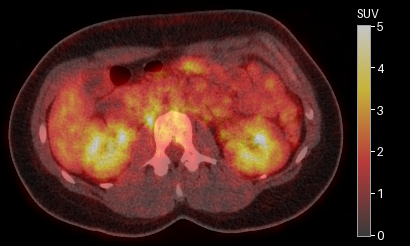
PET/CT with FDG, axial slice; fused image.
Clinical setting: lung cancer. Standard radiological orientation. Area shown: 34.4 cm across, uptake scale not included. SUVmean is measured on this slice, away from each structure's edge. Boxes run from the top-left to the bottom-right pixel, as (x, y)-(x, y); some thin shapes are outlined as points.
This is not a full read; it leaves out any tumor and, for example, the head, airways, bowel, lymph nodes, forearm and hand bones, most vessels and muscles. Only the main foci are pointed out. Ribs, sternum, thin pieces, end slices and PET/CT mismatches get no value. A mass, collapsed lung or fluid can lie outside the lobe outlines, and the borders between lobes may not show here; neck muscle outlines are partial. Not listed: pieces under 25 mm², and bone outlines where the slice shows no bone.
The slice passes through the abdomen.
Outlined structures:
- Gallbladder: (82, 65)-(111, 96); SUVmean 1.1
- Left kidney: (224, 117)-(288, 173); SUVmean 3.1
- Right kidney: (78, 119)-(134, 172); SUVmean 3.7
- Liver: (48, 71)-(92, 170); SUVmean 2.2
- Pancreas: (127, 85)-(152, 102); SUVmean 2.0
- Aorta: (167, 90)-(184, 107); SUVmean 2.4
- Inferior vena cava: (141, 100)-(155, 110)
- Left deep back muscles: (187, 163)-(247, 210); SUVmean 0.7
- Right deep back muscles: (110, 171)-(174, 215); SUVmean 0.7
- Left psoas: (195, 120)-(217, 152); SUVmean 0.9
- Right psoas: (133, 125)-(152, 159); SUVmean 1.4
- Vertebrae (parts of two levels): outline (168, 111) (175, 111) (176, 113) (184, 114) (189, 119) (189, 122) (191, 123) (191, 144) (192, 147) (199, 154) (201, 154) (202, 156) (209, 157) (210, 159) (214, 159) (215, 162) (205, 161) (204, 159) (202, 159) (201, 161) (199, 161) (197, 163) (197, 166) (193, 169) (195, 167) (190, 162) (189, 159) (185, 158) (183, 161) (181, 161) (181, 157) (184, 155) (185, 152) (184, 145) (181, 142) (178, 141) (170, 141) (163, 148) (163, 153) (169, 159) (169, 162) (164, 162) (161, 165) (160, 170) (158, 171) (158, 173) (155, 172) (155, 167) (152, 164) (145, 164) (144, 166) (145, 162) (147, 162) (148, 160) (151, 160) (155, 156) (156, 150) (158, 149) (158, 147) (156, 146) (156, 140) (155, 139) (155, 123) (156, 119) (158, 117) (163, 116) and (161, 165)-(166, 173); SUVmean 2.5
- Right ribs: (39, 125)-(44, 141) and (62, 171)-(74, 182) and (101, 183)-(111, 187)
- Left ribs: (307, 111)-(312, 118) and (296, 147)-(306, 161)
Increased uptake in or close to the left kidney lies at (241, 152)-(256, 159) and (253, 133)-(267, 148); highest among them: peak above SUV 5, the top of the scale. Increased uptake in or close to the right kidney lies at (88, 135)-(100, 156), (105, 142)-(115, 160) and (118, 130)-(126, 144); highest among them: peak above SUV 5, the top of the scale.
There is increased uptake at (146, 115)-(152, 125) (peak above SUV 5, the top of the scale).